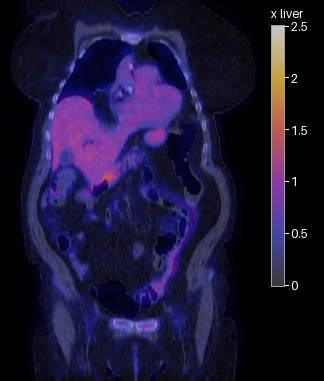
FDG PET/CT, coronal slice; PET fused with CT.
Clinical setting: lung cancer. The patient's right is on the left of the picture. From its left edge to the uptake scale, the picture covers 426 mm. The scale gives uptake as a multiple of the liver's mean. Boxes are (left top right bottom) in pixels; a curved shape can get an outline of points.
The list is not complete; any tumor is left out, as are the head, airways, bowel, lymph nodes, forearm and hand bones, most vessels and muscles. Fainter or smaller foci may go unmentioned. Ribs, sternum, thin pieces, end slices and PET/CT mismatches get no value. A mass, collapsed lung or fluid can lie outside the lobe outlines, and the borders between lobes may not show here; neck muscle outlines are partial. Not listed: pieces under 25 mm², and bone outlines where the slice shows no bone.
The plane lies in the front part of the trunk.
Gallbladder, (59 150 74 165), mean uptake 0.4 times the liver's. Liver (51 97 137 183): mean uptake on this slice 0.9 times the whole liver's mean. Right middle lobe (59 78 106 99): mean uptake 0.3 times the liver's. Left upper lobe, (148 44 186 86), mean uptake 0.2 times the liver's. Right upper lobe, (72 41 129 80), mean uptake 0.2 times the liver's. Pancreas at (128 153 140 165). The stomach is at (144 128 166 146) and (107 178 116 183), mean uptake 0.9 times the liver's. The myocardium is at (147 84 181 121). The right atrium is at (109 100 123 118) and (109 84 116 96). Left ventricle, (155 91 176 115), mean uptake 0.8 times the liver's. The right ventricle is at (122 72 166 127), mean uptake 0.8 times the liver's. Aorta: (118 56 129 80). Pulmonary artery: (138 66 153 71). Left iliopsoas: (201 294 203 299). Left pubic bone near the pubic tubercle (136 322 156 333): mean uptake 0.7 times the liver's. Right pubic bone near the pubic tubercle (113 319 132 330): mean uptake 0.6 times the liver's. The sternum is at (122 31 140 43). The right ribs are at (80 50 83 55) and (70 66 73 71) and (60 81 64 86) and (53 94 57 102) and (49 112 52 118) and (46 131 49 140) and (46 153 50 158). The left ribs are at (175 56 179 61) and (183 72 187 80) and (191 91 195 96) and (196 103 201 111) and (202 122 205 130) and (203 144 206 149).